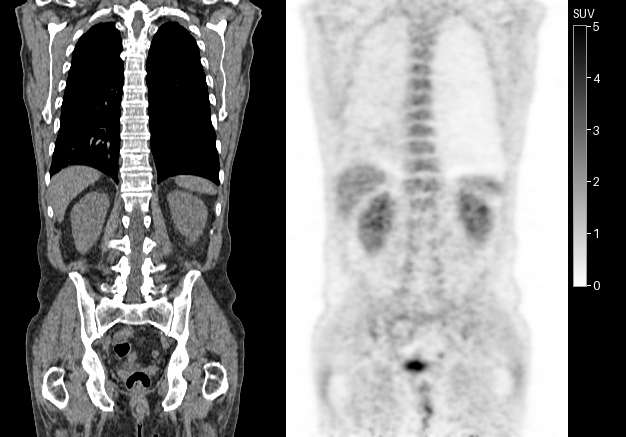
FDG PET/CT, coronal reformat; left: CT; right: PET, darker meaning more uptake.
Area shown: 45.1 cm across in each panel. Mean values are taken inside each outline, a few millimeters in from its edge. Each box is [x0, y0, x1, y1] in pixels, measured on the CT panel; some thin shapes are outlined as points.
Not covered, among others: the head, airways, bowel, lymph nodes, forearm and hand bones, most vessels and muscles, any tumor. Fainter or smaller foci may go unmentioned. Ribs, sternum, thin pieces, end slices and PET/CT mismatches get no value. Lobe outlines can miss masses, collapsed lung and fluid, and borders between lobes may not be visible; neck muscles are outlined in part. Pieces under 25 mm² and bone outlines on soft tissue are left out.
The plane lies in the back part of the trunk.
Anatomy and uptake:
Left kidney: [168, 189, 206, 237]; SUVmean 2.5, above the liver
Right kidney: [71, 191, 108, 250]; SUVmean 2.5, above the liver
Liver: [49, 165, 99, 220]; SUVmean 1.9
Left lower lobe: [146, 71, 218, 183]; SUVmean 0.3, well below the liver
Right lower lobe: [49, 69, 122, 181]; SUVmean 0.7, well below the liver
Left upper lobe: [146, 23, 206, 93]; SUVmean 0.4, well below the liver
Right upper lobe: [64, 23, 122, 95]; SUVmean 0.6, well below the liver
Spleen: [175, 174, 216, 194]; SUVmean 1.8, similar to the liver
Left deep back muscles: [147, 0, 159, 7]
Right deep back muscles: [113, 0, 129, 7]
Left gluteus maximus: [203, 426, 214, 436] and [231, 360, 233, 365] and [231, 349, 233, 355]
Right gluteus maximus: [35, 341, 41, 353]
Left gluteus medius: [192, 279, 232, 363]; SUVmean 1.0
Right gluteus medius: [40, 279, 75, 368]; SUVmean 0.8
Left gluteus minimus: [193, 349, 200, 355]
Right gluteus minimus: [76, 334, 77, 338]
Left psoas: [153, 203, 167, 241]
Right psoas: [107, 195, 119, 237]
Left ilium and ischium: outline 189,270 198,270 199,275 195,279 190,293 188,318 186,319 188,335 183,343 183,348 188,356 188,361 181,371 186,387 179,404 171,410 164,410 162,401 168,393 168,364 178,344 176,338 168,335 172,325 173,302 174,298 182,292 184,278; SUVmean 1.2
Right ilium and ischium: outline 69,272 80,274 84,288 94,304 94,312 92,314 94,315 95,331 99,334 99,337 92,339 90,348 94,351 102,368 104,377 103,389 106,397 112,401 111,410 102,410 97,406 87,389 88,375 82,365 86,349 81,338 81,313 78,308 76,287 69,277; SUVmean 1.3
Sacrum: [95, 296, 171, 335]; SUVmean 1.5
Left clavicle: [203, 0, 215, 3]
Right clavicle: [57, 0, 73, 7]
Left femur: [202, 362, 227, 398]; SUVmean 0.5
Right femur: [42, 368, 67, 408]; SUVmean 0.5
Left scapula: outline 220,19 224,19 225,21 225,27 222,34 224,50 221,60 221,67 224,73 225,115 222,119 219,119 223,89 223,75 220,68 220,62 223,52 222,39 216,31 213,31 206,25 208,23 216,24 and [225, 0, 238, 5]; SUVmean 1.2
Right scapula: outline 49,21 57,24 65,23 64,27 57,31 51,39 50,121 46,123 42,113 49,93 and [35, 0, 50, 5]; SUVmean 1.1
Vertebrae (parts of 17 levels): [129, 2, 147, 12] and [114, 6, 133, 22] and [142, 8, 161, 22] and [125, 23, 134, 40] and [137, 23, 149, 42] and [125, 43, 145, 57] and [125, 58, 145, 72] and [123, 73, 144, 87] and [121, 90, 146, 104] and [120, 105, 147, 119] and [121, 120, 149, 134] and [120, 137, 148, 151] and [120, 154, 150, 170] and [121, 173, 151, 190] and [121, 193, 150, 211] and [121, 216, 128, 226] and [144, 216, 149, 226] and [109, 234, 129, 252] and [143, 236, 155, 252] and [111, 257, 129, 280] and [142, 257, 164, 278] and [101, 276, 125, 293] and [140, 278, 165, 293]; SUVmean 1.9
Right ribs: [91, 9, 108, 20] and [116, 23, 124, 29] and [74, 30, 81, 38] and [122, 39, 125, 48] and [66, 45, 73, 55] and [121, 53, 124, 59] and [62, 62, 69, 72] and [59, 81, 64, 91] and [55, 98, 61, 108] and [54, 118, 59, 132] and [49, 143, 53, 155] and [46, 173, 48, 185] and [48, 206, 51, 217]
Left ribs: [162, 8, 188, 20] and [149, 24, 156, 33] and [189, 26, 199, 37] and [146, 41, 149, 48] and [197, 41, 203, 50] and [201, 58, 207, 68] and [206, 77, 212, 87] and [209, 94, 214, 106] and [211, 114, 216, 128] and [215, 141, 219, 151] and [219, 169, 222, 183] and [215, 203, 219, 215]
Further areas of uptake in the abdomen or pelvis: [121, 360, 136, 370]; peak above SUV 5, the top of the scale.